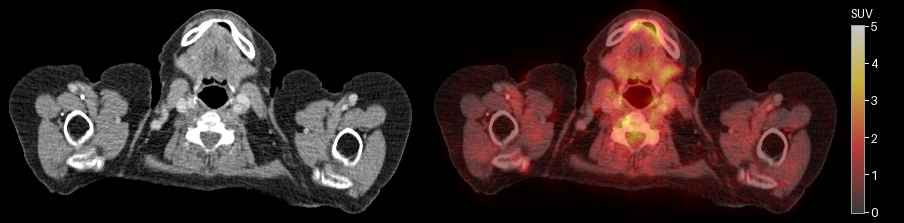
PET/CT with FDG, transverse slice; CT on the left, PET fused with CT on the right.
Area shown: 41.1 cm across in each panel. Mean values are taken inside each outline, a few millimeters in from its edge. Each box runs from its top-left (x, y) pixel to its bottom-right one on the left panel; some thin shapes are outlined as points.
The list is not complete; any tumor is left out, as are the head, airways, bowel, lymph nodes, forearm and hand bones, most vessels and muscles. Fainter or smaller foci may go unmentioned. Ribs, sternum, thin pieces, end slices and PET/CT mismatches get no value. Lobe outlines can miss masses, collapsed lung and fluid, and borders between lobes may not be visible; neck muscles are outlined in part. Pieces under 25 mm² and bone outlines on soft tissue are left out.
Level of the middle cervical spine.
Left deep back muscles (part), (216, 148) to (233, 169), SUVmean 1.4. The right deep back muscles (part) are at (179, 150) to (198, 167), SUVmean 1.2. Left clavicle at (313, 170) to (320, 179). Right clavicle: (95, 158) to (104, 168). Left humerus (332, 128) to (361, 166): SUVmean 0.5. Right humerus, (64, 110) to (93, 149), SUVmean 0.6. Left scapula (321, 168) to (351, 189): SUVmean 0.8. Right scapula (69, 150) to (95, 170): SUVmean 0.9. Cervical vertebrae (parts of two levels): (202, 110) to (219, 121) and (187, 122) to (233, 146).